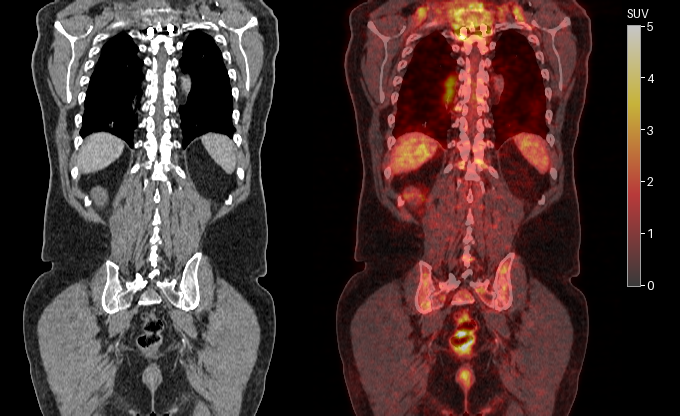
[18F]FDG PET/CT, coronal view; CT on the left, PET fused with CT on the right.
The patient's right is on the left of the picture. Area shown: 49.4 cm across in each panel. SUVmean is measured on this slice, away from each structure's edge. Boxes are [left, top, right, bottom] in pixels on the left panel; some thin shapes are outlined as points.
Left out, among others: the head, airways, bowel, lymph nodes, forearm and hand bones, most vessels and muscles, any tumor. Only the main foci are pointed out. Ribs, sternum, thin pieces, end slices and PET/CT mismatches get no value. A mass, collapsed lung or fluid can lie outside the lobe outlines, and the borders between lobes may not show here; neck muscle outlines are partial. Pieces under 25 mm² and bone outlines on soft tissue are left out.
The plane lies in the back part of the trunk.
Liver [77, 133, 123, 173]: mean SUV 2.5. Lower lobe of the left lung [178, 34, 235, 147]: mean SUV 0.8. Lower lobe of the right lung, [80, 47, 143, 145], mean SUV 0.7. Upper lobe of the left lung: [192, 30, 212, 40]. The upper lobe of the right lung is at [101, 34, 135, 55], mean SUV 0.6. The spleen is at [201, 133, 235, 173], mean SUV 2.2. The aorta is at [180, 73, 191, 95]. The left paraspinal muscles are at [159, 187, 198, 273] and [162, 9, 180, 25], mean SUV 1.0. The right paraspinal muscles are at [111, 178, 153, 276] and [134, 4, 156, 29], mean SUV 0.9 away from the foci. Left gluteus maximus, [194, 279, 255, 415], mean SUV 0.6. Right gluteus maximus [42, 281, 113, 415]: mean SUV 0.5. Left gluteus medius, [198, 259, 214, 304], mean SUV 0.7. The right gluteus medius is at [90, 264, 105, 297], mean SUV 0.6. Left iliac bone [180, 253, 201, 310]: mean SUV 1.9. Right iliac bone, [101, 260, 119, 312], mean SUV 2.0. Sacrum [117, 281, 146, 308] and [157, 279, 181, 306] and [138, 290, 161, 304]: mean SUV 1.7. Left scapula: outline 251,17 255,17 254,25 244,29 240,37 240,46 244,52 248,69 247,89 245,85 247,78 246,66 244,56 240,50 238,34 222,27 219,21 223,19 221,21 225,24 241,28. The right scapula is at outline 56,21 72,37 82,36 91,26 88,35 76,38 73,43 73,59 69,67 68,77 69,102 67,100 67,71 72,51 70,41 56,29. Vertebrae (parts of 15 levels) [156, 22, 161, 31] and [172, 32, 179, 36] and [142, 36, 147, 40] and [150, 36, 171, 46] and [164, 43, 174, 53] and [148, 45, 158, 53] and [151, 58, 156, 74] and [164, 62, 171, 76] and [150, 75, 157, 89] and [164, 77, 170, 91] and [150, 90, 157, 104] and [162, 90, 170, 104] and [150, 105, 154, 115] and [164, 107, 168, 115] and [147, 118, 153, 132] and [164, 120, 170, 132] and [160, 133, 171, 156] and [144, 135, 156, 158] and [151, 157, 173, 179] and [142, 161, 150, 168] and [144, 178, 147, 185] and [167, 182, 170, 192] and [154, 189, 159, 201] and [153, 208, 159, 224] and [150, 227, 160, 243] and [150, 245, 156, 267] and [149, 270, 158, 278] and [136, 275, 141, 278]: mean SUV 1.8. The right ribs are at [113, 22, 123, 27] and [129, 32, 141, 36] and [93, 34, 105, 44] and [139, 45, 145, 50] and [89, 47, 97, 57] and [144, 58, 150, 65] and [84, 62, 92, 70] and [146, 69, 150, 81] and [80, 77, 88, 85] and [145, 84, 150, 96] and [78, 94, 83, 104] and [142, 99, 148, 110] and [74, 114, 81, 126] and [140, 118, 145, 126] and [74, 137, 81, 149] and [135, 141, 141, 147] and [131, 163, 138, 171] and [71, 167, 76, 177] and [84, 197, 89, 205]. Left ribs: [181, 22, 217, 31] and [215, 36, 226, 44] and [176, 41, 181, 50] and [223, 52, 229, 63] and [172, 58, 176, 66] and [228, 69, 235, 80] and [170, 71, 174, 83] and [170, 86, 174, 96] and [232, 88, 237, 100] and [170, 101, 174, 111] and [233, 111, 238, 123] and [171, 118, 176, 126] and [234, 135, 240, 145] and [173, 141, 179, 147] and [175, 167, 183, 177] and [238, 169, 243, 179] and [225, 195, 231, 203].
Focal uptake in the lower neck, left of the midline, next to the left paraspinal muscles, at [165, 4, 168, 10]: SUV up to 4.2 here. A focus of increased uptake lies in the right paraspinal muscles, at [140, 24, 144, 29]; SUV up to 4.2 here. There is a focus of increased uptake in the right lung field (SUV up to 3.9 here), at [134, 90, 138, 95]. A focus of increased uptake lies in the right paraspinal muscles, at [142, 9, 148, 16]; SUV up to 3.8 here. Focal uptake in the right lung field, at [134, 84, 137, 85]: SUV up to 3.7 here.
Further areas of uptake in the abdomen or pelvis: [147, 339, 158, 351] and [144, 332, 152, 336]; brightest of these: peak above the display maximum of SUV 5.